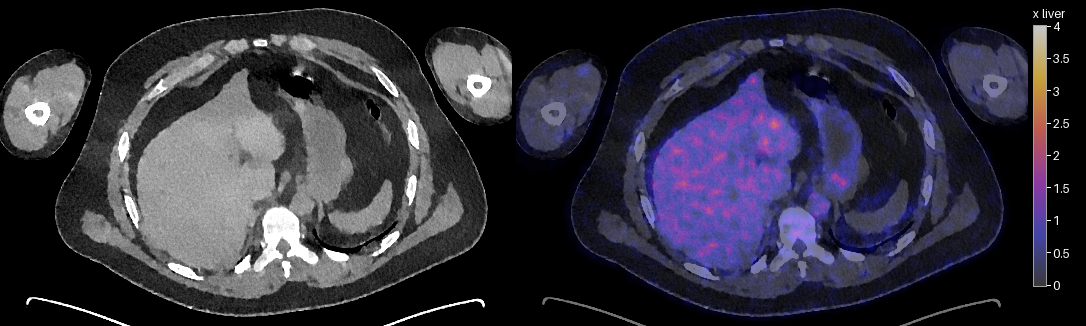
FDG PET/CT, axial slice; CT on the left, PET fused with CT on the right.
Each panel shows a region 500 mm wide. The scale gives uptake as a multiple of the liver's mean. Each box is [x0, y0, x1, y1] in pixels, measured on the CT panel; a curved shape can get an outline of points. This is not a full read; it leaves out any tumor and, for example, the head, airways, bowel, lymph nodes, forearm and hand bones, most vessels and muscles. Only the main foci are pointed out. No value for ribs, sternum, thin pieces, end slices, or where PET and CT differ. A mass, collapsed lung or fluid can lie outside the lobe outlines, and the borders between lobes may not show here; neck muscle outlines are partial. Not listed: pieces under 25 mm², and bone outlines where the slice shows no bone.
The slice passes through the abdomen.
Liver [136, 69, 283, 269]: here 1.0 times the whole liver's mean. Lower lobe of the left lung: [324, 244, 360, 252]. The spleen is at [328, 181, 392, 234]. Stomach with its contents, [273, 70, 352, 200], about 0.5 x liver; in or next to it: up to 2.1 x liver. Aorta [292, 193, 314, 214]: about 1.0 x liver. IVC at [250, 187, 269, 200]. The portal or splenic vein is at [232, 147, 238, 163]. Left paraspinal muscles, [291, 259, 347, 283], about 0.2 x liver. Right paraspinal muscles, [226, 262, 282, 292], about 0.2 x liver. Left humerus [467, 73, 492, 96]: about 0.2 x liver. Right humerus [24, 101, 49, 125]: about 0.2 x liver. Vertebrae (parts of two levels), [253, 209, 318, 271] and [282, 262, 289, 278], about 0.8 x liver. Right ribs at [151, 79, 165, 96] and [118, 131, 128, 160] and [124, 196, 137, 227] and [234, 255, 251, 273] and [167, 262, 200, 278]. Left ribs at [372, 68, 397, 95] and [408, 119, 417, 147] and [408, 174, 416, 204] and [374, 231, 399, 255] and [322, 249, 348, 260].